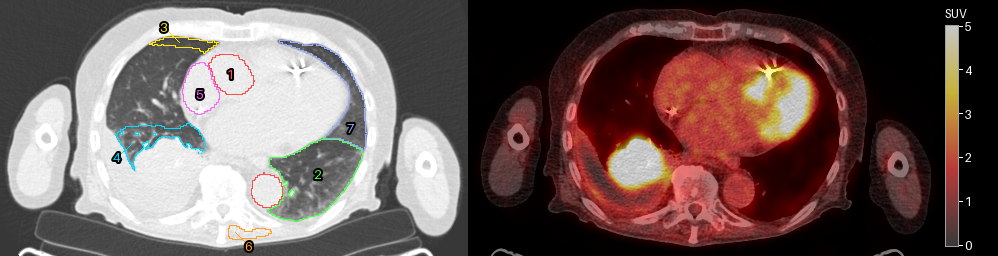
FDG PET/CT, axial slice (lung window); CT on the left, PET fused with CT on the right.
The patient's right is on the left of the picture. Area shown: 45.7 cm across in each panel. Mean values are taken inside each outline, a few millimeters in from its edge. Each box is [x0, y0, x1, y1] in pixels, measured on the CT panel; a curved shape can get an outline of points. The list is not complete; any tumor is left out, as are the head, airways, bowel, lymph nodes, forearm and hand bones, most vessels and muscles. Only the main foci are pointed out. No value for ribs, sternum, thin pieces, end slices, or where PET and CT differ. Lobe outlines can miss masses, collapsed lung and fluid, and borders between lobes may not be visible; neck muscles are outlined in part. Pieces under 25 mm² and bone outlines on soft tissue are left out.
Chest.
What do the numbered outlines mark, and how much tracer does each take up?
1: aorta, mean SUV 1.8
2: lower lobe of the left lung, mean SUV 0.6
3: upper lobe of the right lung
4: lower lobe of the right lung, mean SUV 0.9
5: right atrium, mean SUV 2.0
6: left paraspinal muscles, mean SUV 1.3
7: upper lobe of the left lung, mean SUV 0.5
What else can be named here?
Middle lobe of the right lung: [106, 45, 202, 134]; mean SUV 0.6
Heart muscle: outline 308,69 321,69 333,75 344,89 344,104 338,118 324,134 308,144 292,147 283,144 283,139 315,125 325,114 331,94 325,83 316,78 297,82 284,91 275,91 271,80; mean SUV 3.9
Left atrium: [208, 105, 282, 151]; mean SUV 1.9
Left ventricle: [262, 79, 330, 138]; mean SUV 3.7
Right ventricle: [251, 48, 296, 78]; mean SUV 1.7
Right paraspinal muscles: [179, 223, 216, 238]; mean SUV 1.1
Left humerus: [416, 152, 436, 177]; mean SUV 0.5
Right humerus: [36, 124, 56, 150]; mean SUV 0.6
Sternum: [218, 23, 255, 40]
Vertebrae (parts of two levels): [191, 168, 251, 230] and [217, 225, 225, 242]; mean SUV 1.4
Right ribs: [150, 32, 160, 38] and [108, 60, 122, 84] and [94, 103, 102, 121] and [91, 132, 99, 151] and [97, 162, 108, 187] and [111, 199, 137, 222] and [163, 201, 204, 223]
Left ribs: [342, 54, 356, 71] and [365, 92, 371, 110] and [368, 128, 375, 145] and [354, 162, 365, 184] and outline 245,199 257,212 279,223 279,226 268,226 253,221 241,209 and [311, 202, 342, 230]
Increased uptake in the chest, right of the midline, next to the lower lobe of the right lung covers [136, 135, 199, 189] (peak above the display maximum of SUV 5).